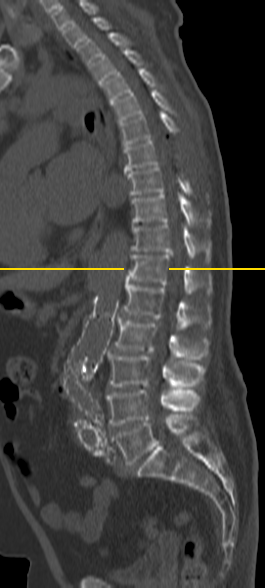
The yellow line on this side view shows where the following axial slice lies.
The slice is at T12.
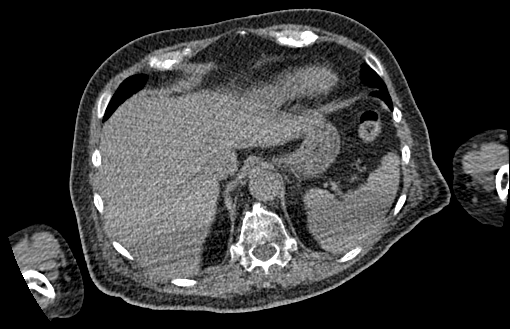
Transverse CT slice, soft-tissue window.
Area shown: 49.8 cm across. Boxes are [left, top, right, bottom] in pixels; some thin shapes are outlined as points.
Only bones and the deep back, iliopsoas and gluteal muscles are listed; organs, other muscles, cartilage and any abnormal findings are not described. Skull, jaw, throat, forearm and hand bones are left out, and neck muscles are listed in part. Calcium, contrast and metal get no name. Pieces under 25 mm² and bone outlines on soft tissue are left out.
[{"structure": "T12 vertebra", "location": "[238, 203, 291, 273]"}, {"structure": "left 7th rib", "location": "[364, 54, 382, 74]"}, {"structure": "left 8th rib", "location": "[393, 108, 400, 121]"}, {"structure": "left 9th rib", "location": "[403, 145, 409, 161]"}, {"structure": "left 10th rib", "location": "[395, 194, 405, 213]"}, {"structure": "left 11th rib", "location": "[341, 248, 360, 261]"}, {"structure": "right 7th rib", "location": "[98, 94, 111, 116]"}, {"structure": "right 8th rib", "location": "[93, 149, 100, 164]"}, {"structure": "right 9th rib", "location": "[95, 194, 101, 210]"}, {"structure": "right 10th rib", "location": "[113, 242, 131, 258]"}, {"structure": "right 11th rib", "location": "[172, 280, 194, 285]"}, {"structure": "right 12th rib", "location": "[231, 246, 238, 256]"}, {"structure": "left humerus", "location": "[496, 165, 508, 199]"}, {"structure": "right humerus", "location": "[23, 270, 54, 297]"}, {"structure": "left deep back muscles", "location": "[272, 259, 331, 285]"}, {"structure": "right deep back muscles", "location": "[202, 268, 261, 293]"}]